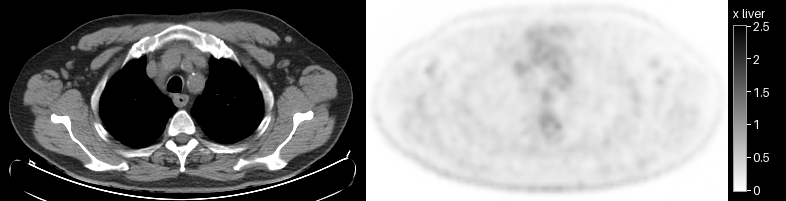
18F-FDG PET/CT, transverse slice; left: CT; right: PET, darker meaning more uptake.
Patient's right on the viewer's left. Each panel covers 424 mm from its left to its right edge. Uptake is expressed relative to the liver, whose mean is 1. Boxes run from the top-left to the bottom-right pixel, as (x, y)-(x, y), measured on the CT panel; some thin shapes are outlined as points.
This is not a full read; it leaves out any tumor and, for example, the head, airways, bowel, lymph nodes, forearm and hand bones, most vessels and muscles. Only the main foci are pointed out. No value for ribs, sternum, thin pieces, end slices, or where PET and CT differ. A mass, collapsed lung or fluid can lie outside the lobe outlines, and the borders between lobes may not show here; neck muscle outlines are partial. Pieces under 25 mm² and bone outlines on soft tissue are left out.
The slice passes through the chest.
Anatomy and uptake:
- Left upper lobe: (191, 58)-(263, 143); mean uptake 0.2 times the liver's
- Right upper lobe: (100, 57)-(176, 147); mean uptake 0.3 times the liver's
- Left deep back muscles: (188, 148)-(211, 166); mean uptake 0.3 times the liver's
- Right deep back muscles: (152, 150)-(177, 168); mean uptake 0.3 times the liver's
- Left scapula: outline (307, 111) (312, 112) (312, 117) (297, 125) (280, 151) (285, 165) (271, 168) (263, 161) (251, 161) (237, 168) (234, 166) (241, 158) (263, 157) (272, 153) (291, 132) (295, 113); mean uptake 0.4 times the liver's
- Right scapula: outline (52, 114) (68, 117) (73, 136) (94, 157) (112, 165) (124, 161) (127, 167) (99, 170) (87, 167) (89, 156) (72, 139) (62, 123) (51, 119)
- Sternum: (154, 25)-(205, 49)
- Vertebrae (parts of two levels): (169, 111)-(194, 135) and (189, 140)-(195, 143) and outline (195, 142) (197, 143) (185, 156) (183, 170) (181, 170) (181, 162) (178, 155) (168, 148) (166, 144) (182, 147); mean uptake 0.8 times the liver's
- Right ribs: (128, 50)-(140, 61) and (91, 80)-(104, 109) and (96, 125)-(106, 139) and (128, 150)-(147, 156)
- Left ribs: (220, 43)-(237, 62) and (258, 79)-(272, 106) and (258, 118)-(268, 134) and (212, 147)-(236, 152)